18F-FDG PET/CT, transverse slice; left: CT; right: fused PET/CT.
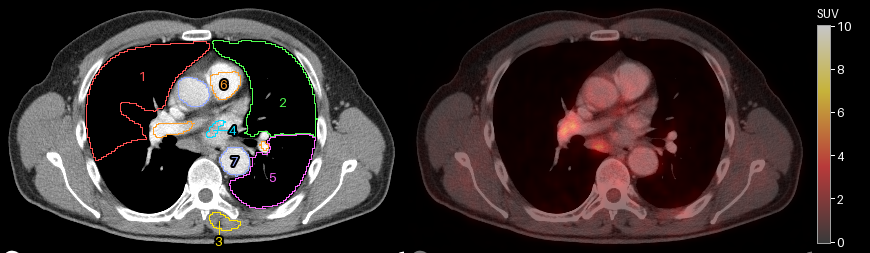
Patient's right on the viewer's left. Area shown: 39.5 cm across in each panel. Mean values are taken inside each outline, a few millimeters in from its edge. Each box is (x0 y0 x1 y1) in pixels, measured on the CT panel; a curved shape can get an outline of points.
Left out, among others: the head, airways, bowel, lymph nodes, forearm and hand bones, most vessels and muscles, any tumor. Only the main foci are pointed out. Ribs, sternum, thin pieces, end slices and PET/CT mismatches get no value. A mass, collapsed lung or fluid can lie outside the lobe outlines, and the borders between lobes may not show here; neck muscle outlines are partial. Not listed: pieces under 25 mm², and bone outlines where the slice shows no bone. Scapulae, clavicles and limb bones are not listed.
Thoracic level.
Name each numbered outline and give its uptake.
1: right upper lobe, SUVmean 0.3
2: left upper lobe, SUVmean 0.4
3: left deep back muscles, SUVmean 0.7
4: left atrium
5: left lower lobe, SUVmean 0.7
6: pulmonary artery, SUVmean 1.9 outside the focus
7: aorta, SUVmean 1.9
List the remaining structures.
Right lower lobe: (96 138 195 213); SUVmean 0.6
Right middle lobe: (121 103 155 133)
Right ventricular outflow tract at its junction with the pulmonary artery: (210 63 235 74)
Right deep back muscles: (173 211 200 228); SUVmean 0.8
Sternum: (182 30 210 40)
Vertebrae (parts of two levels): (175 158 237 217) and (201 211 208 219); SUVmean 2.0
Right ribs: (79 61 100 100) and (76 121 85 145) and (87 161 100 190) and outline 186,184 189,193 168,220 133,220 118,210 128,209 139,214 164,211 178,200
Left ribs: (296 53 320 93) and (318 118 325 146) and (309 158 320 181) and (220 185 230 196) and (267 195 302 217)
There is a focus of increased uptake in the pulmonary artery (peak SUV 5.2 in this picture), at (153 120 168 134). A focus of increased uptake lies in the chest, near the midline, at (185 142 197 150); peak SUV 4.8 in this picture.